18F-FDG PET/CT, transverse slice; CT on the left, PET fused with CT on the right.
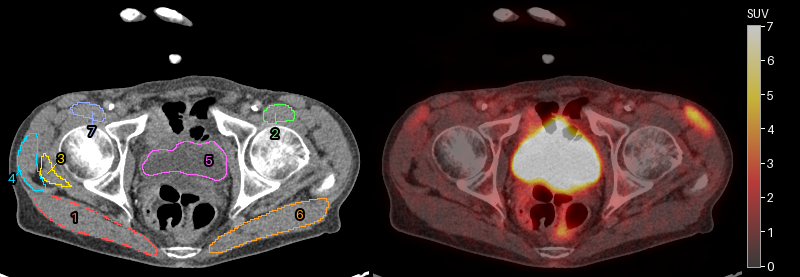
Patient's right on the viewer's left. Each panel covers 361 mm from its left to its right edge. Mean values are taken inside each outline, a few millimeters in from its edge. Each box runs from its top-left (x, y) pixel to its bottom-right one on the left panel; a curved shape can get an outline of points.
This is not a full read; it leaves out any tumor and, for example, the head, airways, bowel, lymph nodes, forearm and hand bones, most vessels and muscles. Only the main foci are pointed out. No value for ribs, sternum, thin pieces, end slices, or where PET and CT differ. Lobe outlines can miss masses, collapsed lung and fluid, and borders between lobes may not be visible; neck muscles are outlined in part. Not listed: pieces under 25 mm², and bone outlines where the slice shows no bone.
Pelvic level.
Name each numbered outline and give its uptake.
1: right gluteus maximus, mean SUV 0.7
2: left iliopsoas muscle, mean SUV 0.9
3: right gluteus minimus
4: right gluteus medius, mean SUV 0.7
5: bladder, peak above the display maximum of SUV 7
6: left gluteus maximus, mean SUV 0.7
7: right iliopsoas muscle, mean SUV 0.9
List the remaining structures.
Left femoral artery: (252, 101) to (260, 110)
Right external iliac or femoral artery: (104, 101) to (113, 109)
Left femoral vein: (240, 104) to (251, 115)
Right femoral vein: (115, 102) to (126, 115)
Left pelvic bone around the acetabulum: outline (209, 108) (216, 108) (224, 115) (256, 127) (256, 132) (246, 142) (243, 157) (250, 168) (254, 165) (261, 173) (279, 182) (276, 189) (250, 201) (236, 214) (234, 207) (241, 186) (237, 144) (233, 138) (221, 134); mean SUV 1.1
Right pelvic bone around the acetabulum: outline (146, 113) (145, 127) (126, 148) (122, 186) (128, 206) (124, 209) (113, 200) (87, 189) (84, 181) (102, 173) (110, 162) (110, 168) (117, 163) (120, 155) (118, 144) (104, 134) (106, 125) (139, 118); mean SUV 1.1
Coccyx or lowest sacrum: (167, 247) to (196, 257)
Left femur: (250, 126) to (310, 181) and (317, 173) to (334, 193); mean SUV 0.6
Right femur: (59, 125) to (113, 180); mean SUV 0.4
Increased uptake in or close to the bladder lies at (138, 116) to (227, 193); peak above the display maximum of SUV 7.
There is increased uptake outside the named organs at (314, 108) to (332, 125) (SUV up to 5.0 here).